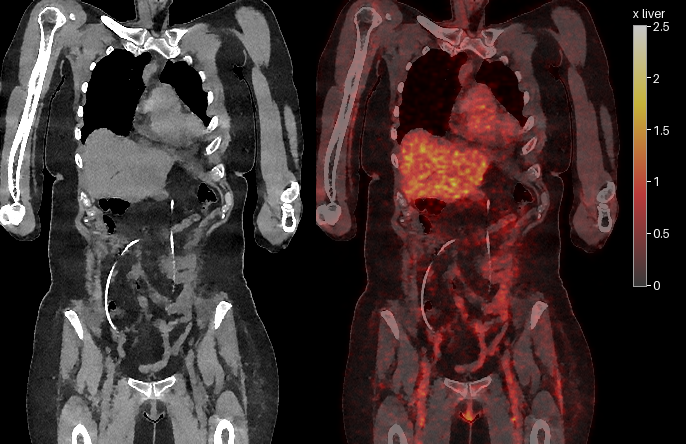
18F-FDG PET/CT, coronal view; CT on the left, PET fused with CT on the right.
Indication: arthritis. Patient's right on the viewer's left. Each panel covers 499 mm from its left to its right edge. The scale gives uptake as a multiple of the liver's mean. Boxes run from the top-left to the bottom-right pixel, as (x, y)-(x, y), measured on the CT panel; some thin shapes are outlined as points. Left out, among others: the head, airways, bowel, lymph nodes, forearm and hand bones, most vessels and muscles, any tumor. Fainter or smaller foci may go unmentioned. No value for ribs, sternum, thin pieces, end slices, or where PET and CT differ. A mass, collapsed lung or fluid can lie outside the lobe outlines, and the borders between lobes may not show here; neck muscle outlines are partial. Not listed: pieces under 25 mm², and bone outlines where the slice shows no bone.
The plane lies in the front part of the trunk.
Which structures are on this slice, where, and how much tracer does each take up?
Liver (82, 128)-(171, 202): here 1.1 times the whole liver's mean. The middle lobe of the right lung is at (81, 90)-(136, 139), about 0.1 x liver. Upper lobe of the left lung (160, 60)-(210, 123): about 0.1 x liver. Upper lobe of the right lung, (87, 49)-(149, 98), about 0.1 x liver. Stomach with its contents at (154, 190)-(167, 198). Heart muscle at (185, 113)-(202, 133). The right ventricle is at (143, 84)-(187, 138), about 0.8 x liver. The aorta is at (143, 63)-(155, 78). The left external iliac or femoral artery is at (188, 348)-(193, 358). Right external iliac or femoral artery at (105, 355)-(111, 364). Left external iliac or femoral vein at (186, 355)-(195, 383). Right external iliac or femoral vein: (105, 363)-(114, 387). Left gluteus medius: (225, 326)-(235, 350). Right gluteus medius at (62, 343)-(66, 358). Left gluteus minimus at (220, 320)-(226, 329). The right gluteus minimus is at (70, 326)-(75, 349). Left iliopsoas muscle (196, 318)-(215, 384): about 0.2 x liver. The right iliopsoas muscle is at (84, 335)-(103, 397), about 0.2 x liver. Left pubis (153, 375)-(174, 397): about 0.4 x liver. The left iliac bone is at (214, 300)-(230, 328), about 0.4 x liver. The right pubis is at (128, 379)-(150, 397), about 0.4 x liver. Right iliac bone (65, 310)-(81, 337): about 0.3 x liver. Left clavicle (166, 28)-(185, 44): about 0.2 x liver. Right clavicle (101, 15)-(145, 44): about 0.3 x liver. The left femur is at (214, 418)-(233, 443), about 0.1 x liver. Right femur, (71, 423)-(91, 443), about 0.1 x liver. Left humerus (281, 180)-(298, 202): about 0.1 x liver. Right humerus outline (47, 5) (54, 5) (58, 8) (64, 15) (64, 22) (58, 25) (52, 34) (45, 72) (25, 140) (22, 160) (20, 161) (17, 200) (23, 206) (23, 213) (22, 217) (14, 217) (9, 209) (10, 203) (14, 200) (9, 190) (9, 154) (16, 129) (23, 114) (32, 68) (37, 59) (41, 32) (38, 15): about 0.1 x liver. Right scapula at (70, 13)-(73, 18). Sternum: (139, 38)-(171, 58). Right ribs at (123, 41)-(133, 50) and (106, 46)-(111, 53) and (89, 63)-(95, 69) and (82, 83)-(86, 90) and (77, 106)-(81, 115) and (74, 128)-(80, 138) and (75, 154)-(81, 167) and (81, 193)-(84, 199). Left ribs at (172, 49)-(179, 55) and (184, 55)-(191, 63) and (199, 71)-(205, 79) and (208, 91)-(212, 103) and (209, 116)-(217, 129) and (206, 138)-(221, 153) and (212, 164)-(224, 178).